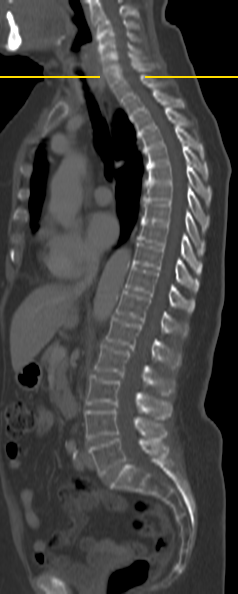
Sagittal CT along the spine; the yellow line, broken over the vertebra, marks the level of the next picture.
The slice is at C7.
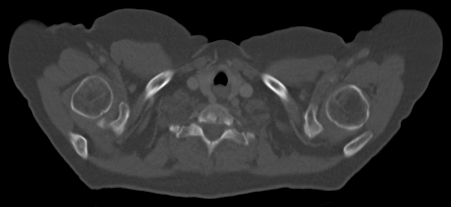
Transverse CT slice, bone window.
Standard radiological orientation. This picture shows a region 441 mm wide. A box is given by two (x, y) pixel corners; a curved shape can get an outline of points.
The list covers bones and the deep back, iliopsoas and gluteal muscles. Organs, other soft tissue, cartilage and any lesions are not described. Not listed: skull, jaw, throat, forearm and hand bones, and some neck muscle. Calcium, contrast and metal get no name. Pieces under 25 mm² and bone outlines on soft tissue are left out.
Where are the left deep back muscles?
At (215, 143)-(246, 169).
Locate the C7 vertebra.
At (197, 104)-(233, 125).
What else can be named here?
Left humerus: (326, 84)-(368, 131)
Left clavicle: (261, 74)-(289, 102)
Right scapula: (92, 104)-(129, 135) and (69, 132)-(87, 158)
Right humerus: (71, 75)-(112, 120)
Right deep back muscles: (177, 140)-(203, 166)
Right clavicle: (143, 70)-(173, 102)
Right 1st rib: (169, 125)-(182, 133)
Left 1st rib: (244, 133)-(253, 138)
Part of T1: outline (190, 124) (199, 126) (203, 136) (209, 141) (216, 141) (220, 138) (211, 152) (199, 134) (177, 137) (181, 127) and (223, 129)-(246, 143)
Left scapula: (303, 106)-(332, 138) and (343, 132)-(370, 157)